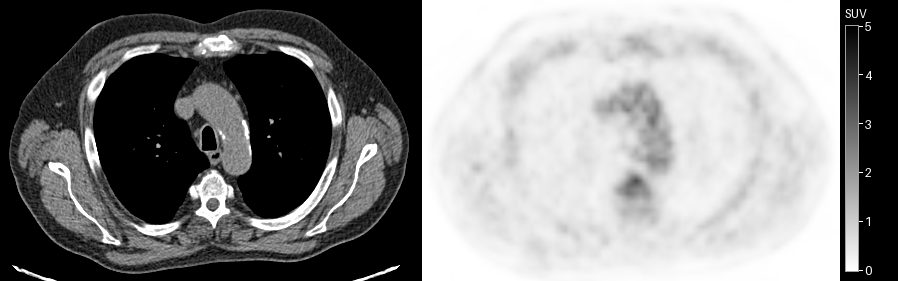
PET/CT with FDG, axial view; CT on the left, PET in inverted gray scale on the right.
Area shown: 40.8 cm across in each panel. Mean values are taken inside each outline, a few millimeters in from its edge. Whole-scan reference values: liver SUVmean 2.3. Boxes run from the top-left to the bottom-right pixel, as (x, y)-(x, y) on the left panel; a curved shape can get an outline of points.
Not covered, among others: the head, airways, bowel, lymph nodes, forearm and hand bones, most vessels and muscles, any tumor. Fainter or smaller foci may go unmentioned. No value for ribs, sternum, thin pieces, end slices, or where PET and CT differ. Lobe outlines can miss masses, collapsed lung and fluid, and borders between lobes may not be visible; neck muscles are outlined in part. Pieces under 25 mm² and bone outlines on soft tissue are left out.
Thoracic level.
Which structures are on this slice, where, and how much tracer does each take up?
| Structure | Location | Uptake |
|---|---|---|
| left lower lobe | (238, 172)-(301, 216) | SUVmean 0.3, well below the liver |
| left upper lobe | (225, 54)-(330, 200) | SUVmean 0.4, well below the liver |
| right upper lobe | (94, 55)-(209, 222) | SUVmean 0.4, well below the liver |
| aorta | (196, 83)-(250, 174) | SUVmean 1.9, below the liver |
| left deep back muscles | (218, 217)-(250, 242) | SUVmean 0.6 |
| right deep back muscles | (179, 218)-(209, 243) | SUVmean 0.6 |
| left scapula | outline (367, 144) (375, 144) (376, 151) (359, 167) (352, 191) (329, 214) (325, 229) (309, 234) (349, 191) (356, 164) | - |
| right scapula | outline (51, 162) (61, 163) (68, 169) (74, 198) (88, 215) (118, 241) (117, 243) (103, 240) (100, 228) (76, 206) (66, 179) (49, 167) | - |
| sternum | (201, 35)-(232, 54) | - |
| vertebra | (196, 172)-(229, 225) | SUVmean 2.5 |
| right ribs | (124, 47)-(149, 59) and (88, 72)-(104, 100) and (85, 129)-(98, 174) and (191, 189)-(195, 198) and (131, 222)-(179, 234) | - |
| left ribs | (281, 47)-(312, 68) and (328, 91)-(340, 126) and outline (335, 158) (326, 190) (303, 217) (275, 230) (251, 223) (250, 219) (277, 220) (300, 208) | - |